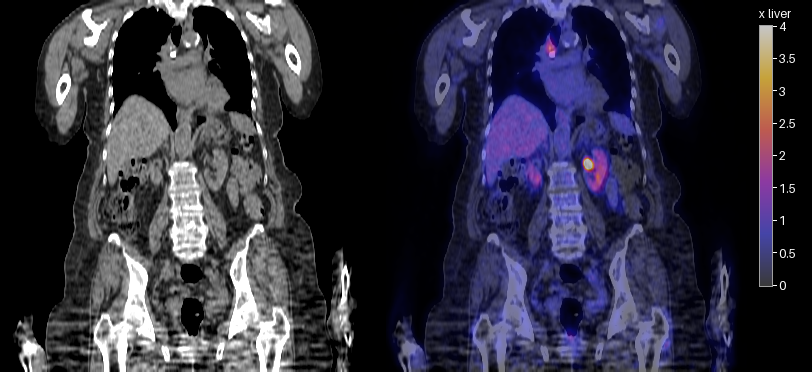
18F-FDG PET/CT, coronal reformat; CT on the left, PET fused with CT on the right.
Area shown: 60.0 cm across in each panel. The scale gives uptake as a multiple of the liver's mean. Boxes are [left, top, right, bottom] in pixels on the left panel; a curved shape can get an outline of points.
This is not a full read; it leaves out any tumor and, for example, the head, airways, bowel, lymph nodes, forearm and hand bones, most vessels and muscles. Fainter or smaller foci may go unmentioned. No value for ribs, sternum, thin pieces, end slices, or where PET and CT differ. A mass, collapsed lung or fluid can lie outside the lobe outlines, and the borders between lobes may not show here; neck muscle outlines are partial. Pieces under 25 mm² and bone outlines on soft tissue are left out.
The plane lies in the middle of the trunk.
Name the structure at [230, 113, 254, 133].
Spleen, about 0.8 x liver.
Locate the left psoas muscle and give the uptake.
Outline 200,178 211,202 216,206 217,212 221,216 225,231 223,243 218,243 215,240 207,221 207,206 202,196 203,188; about 0.3 x liver.
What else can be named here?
Right psoas muscle: [149, 194, 167, 249]; about 0.4 x liver
Upper lobe of the left lung: [193, 6, 250, 96]; about 0.2 x liver
Right gluteus medius: [92, 244, 121, 321]; about 0.4 x liver
Right ischiopubic ramus and ischium: [161, 347, 169, 362]
Pulmonary artery: [166, 50, 200, 68]; about 0.8 x liver
Stomach with its contents: [202, 119, 225, 137]; about 0.4 x liver
Right gluteus minimus: [108, 269, 128, 315]; about 0.3 x liver
Sacrum: [176, 253, 201, 262]
Left ribs: [194, 0, 212, 5] and [227, 13, 233, 21] and [242, 31, 246, 40] and [248, 53, 252, 62] and [251, 72, 255, 80] and [253, 88, 256, 96] and [251, 100, 255, 112] and [256, 122, 260, 133] and [264, 147, 266, 158] and [264, 175, 266, 183]
Left scapula: [247, 13, 271, 33] and [266, 0, 280, 5]; about 0.5 x liver
Left adrenal: [198, 134, 203, 143]
Left iliac bone and acetabulum: outline 255,225 262,225 263,230 251,238 245,256 247,283 249,284 255,308 252,309 252,312 247,313 247,327 244,327 243,330 237,330 236,333 232,334 232,337 229,337 230,322 237,299 236,288 230,274 231,266 237,253 245,249 245,241 248,234 252,233; about 0.4 x liver
Left kidney: [204, 150, 227, 190]; about 1.6 x liver
Right scapula: outline 86,9 89,9 91,21 95,22 96,25 102,25 108,19 110,22 100,31 95,46 86,46 84,43 84,38 92,37 91,28 87,27 83,18 83,13 86,12; about 0.4 x liver
Aorta: [175, 119, 190, 155] and [183, 31, 197, 43]; about 0.8 x liver
Upper lobe of the right lung: [114, 6, 173, 68]; about 0.2 x liver
Right femur: [94, 309, 142, 371]; about 0.3 x liver
Middle lobe of the right lung: [113, 63, 161, 87]; about 0.3 x liver
Left ventricle: [202, 88, 217, 105]
Right ribs: [148, 0, 158, 5] and [123, 9, 132, 21] and [112, 31, 116, 40] and [109, 47, 113, 58] and [108, 63, 112, 74] and [108, 84, 112, 96] and [110, 103, 113, 112] and [106, 125, 110, 137] and [103, 150, 105, 158] and [103, 175, 105, 183]
Lower lobe of the left lung: [225, 88, 251, 115] and [198, 119, 203, 121]; about 0.4 x liver
Right kidney: [150, 163, 161, 183]
Left iliacus muscle: [229, 238, 242, 258]
Right iliac bone and acetabulum: outline 110,234 117,234 118,240 121,244 124,244 134,262 140,263 142,268 145,269 147,277 143,299 153,328 154,340 151,337 145,337 145,334 141,333 141,319 137,315 128,315 125,312 130,287 130,272 122,247 116,246 115,243 110,243 108,240; about 0.5 x liver
Liver: [107, 94, 170, 183]; here 1.1 times the whole liver's mean
Left humerus: [286, 44, 300, 74]; about 0.2 x liver
Left gluteus medius: [249, 234, 286, 305]; about 0.3 x liver
Heart muscle: [200, 78, 228, 112]
Lower lobe of the right lung: outline 123,81 143,81 144,84 153,84 154,88 160,88 161,84 167,99 176,106 176,112 174,113 176,127 171,127 161,106 157,105 156,102 152,102 151,99 147,99 142,93 128,93 119,103 116,112 114,112 114,88 117,87 117,84 122,84; about 0.4 x liver
Right adrenal: [160, 141, 167, 149]
Left ischiopubic ramus and ischium: [215, 344, 223, 358]
Right humerus: [56, 75, 69, 102]; about 0.3 x liver
Left femur: [242, 306, 289, 371]; about 0.2 x liver
Vertebrae (parts of six levels): [157, 0, 196, 15] and [174, 163, 186, 165] and [169, 169, 197, 190] and [170, 191, 201, 212] and [172, 213, 203, 230] and [171, 228, 206, 249]; about 0.7 x liver
Left atrium: [168, 72, 206, 102]; about 0.8 x liver
Pancreas: [223, 141, 226, 143]
Left iliac vein: [211, 256, 214, 262]
Left gluteus minimus: outline 250,275 254,278 262,296 267,300 268,305 266,308 261,305 258,299 256,299 252,284 250,283
Right iliacus muscle: [127, 244, 148, 268]
Increased uptake in or close to the left kidney lies at [204, 156, 214, 171] and [217, 172, 220, 183]; highest among them: peak above the display maximum of 4 x liver.
A focus of increased uptake lies in the chest, near the midline, next to the pulmonary artery, at [167, 41, 176, 55]; up to 2.2 x liver.